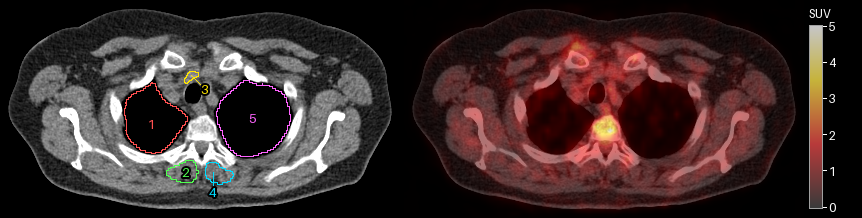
FDG PET/CT, axial slice; left: CT; right: fused PET/CT.
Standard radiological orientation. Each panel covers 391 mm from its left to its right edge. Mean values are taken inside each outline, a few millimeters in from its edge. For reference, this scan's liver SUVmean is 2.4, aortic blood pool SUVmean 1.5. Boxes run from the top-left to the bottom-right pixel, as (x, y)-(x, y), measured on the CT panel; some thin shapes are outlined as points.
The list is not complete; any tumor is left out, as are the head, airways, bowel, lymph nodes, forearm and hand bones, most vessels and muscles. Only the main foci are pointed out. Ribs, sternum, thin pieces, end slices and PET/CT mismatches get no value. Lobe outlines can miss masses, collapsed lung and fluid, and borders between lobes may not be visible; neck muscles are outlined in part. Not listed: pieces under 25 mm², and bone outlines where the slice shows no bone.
The slice passes through the thoracic inlet.
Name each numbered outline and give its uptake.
1: right upper lobe, SUVmean about 0.5, well below the liver
2: right deep back muscles, SUVmean about 0.9
3: right thyroid lobe
4: left deep back muscles, SUVmean about 0.7
5: left upper lobe, SUVmean about 0.4, well below the liver
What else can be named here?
Left clavicle: (220, 53)-(242, 69); SUVmean about 1.6
Right clavicle: (160, 50)-(184, 68); SUVmean about 1.5
Left scapula: outline (333, 111) (343, 113) (344, 117) (331, 125) (321, 151) (326, 167) (318, 172) (315, 162) (306, 160) (271, 177) (276, 169) (290, 161) (293, 164) (295, 157) (307, 156) (318, 145) (324, 137) (328, 116)
Right scapula: outline (70, 107) (77, 113) (81, 135) (116, 161) (104, 154) (102, 158) (96, 157) (91, 150) (80, 155) (80, 168) (72, 164) (78, 156) (74, 128) (72, 122) (60, 114) (61, 109)
Vertebrae (parts of two levels): (188, 116)-(216, 139) and (173, 143)-(196, 164) and (203, 145)-(230, 167); SUVmean about 3.3
Right ribs: (131, 68)-(153, 89) and (111, 96)-(121, 122) and outline (187, 139) (184, 149) (172, 162) (166, 159) (140, 162) (126, 155) (119, 145) (152, 156) (169, 152) (183, 145)
Left ribs: (241, 62)-(267, 81) and (285, 83)-(296, 98) and (287, 110)-(301, 145) and (216, 140)-(234, 162)